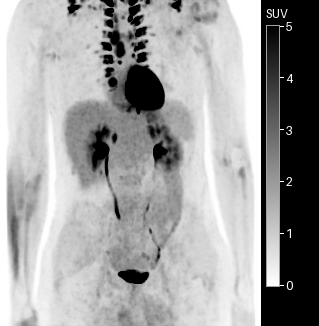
FDG PET maximum intensity projection (MIP), seen from the front, shoulders to thighs, in inverted gray scale.
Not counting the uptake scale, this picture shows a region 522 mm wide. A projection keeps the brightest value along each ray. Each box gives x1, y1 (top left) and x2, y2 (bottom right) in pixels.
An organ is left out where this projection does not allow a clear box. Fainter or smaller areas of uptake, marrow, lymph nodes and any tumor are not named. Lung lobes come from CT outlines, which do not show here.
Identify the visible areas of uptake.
| Structure | Location | Uptake |
|---|---|---|
| heart | x1=101 y1=55 x2=165 y2=114 | peak above the display maximum of SUV 5 |
| spleen | x1=144 y1=97 x2=194 y2=141 | around SUV 1.6 as projected |
| liver | x1=64 y1=98 x2=174 y2=194 | around SUV 2.2 as projected |
| right kidney | x1=80 y1=116 x2=118 y2=177 | peak above the display maximum of SUV 5 |
| left kidney | x1=142 y1=117 x2=186 y2=176 | peak above the display maximum of SUV 5 |
| bladder | x1=116 y1=266 x2=150 y2=285 | peak above the display maximum of SUV 5 |
Focal uptake in the chest, left of the midline, at x1=168 y1=0 x2=182 y2=13: peak above the display maximum of SUV 5. There is a focus of increased uptake in the chest, left of the midline (peak above the display maximum of SUV 5), at x1=130 y1=14 x2=143 y2=27. Focal uptake in the chest, right of the midline, at x1=67 y1=0 x2=82 y2=15: peak above the display maximum of SUV 5. A focus of increased uptake lies in the chest, left of the midline, at x1=128 y1=0 x2=141 y2=15; peak above the display maximum of SUV 5. Focal uptake in the chest, left of the midline, at x1=136 y1=51 x2=148 y2=63: peak above the display maximum of SUV 5. A focus of increased uptake lies in the chest, left of the midline, at x1=133 y1=26 x2=147 y2=39; peak above the display maximum of SUV 5.
Further increased uptake at x1=114 y1=197 x2=120 y2=219 (peak above the display maximum of SUV 5) lies outside the named organs, though on this projection it may overlap them.